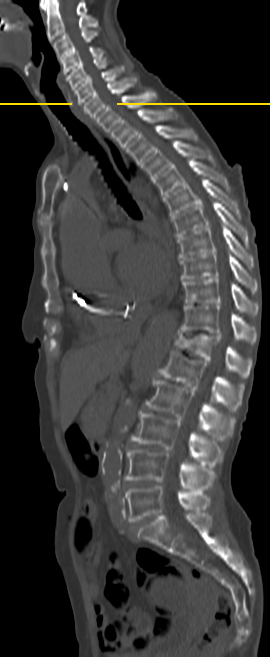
Sagittal CT along the spine; the yellow line, broken over the vertebra, marks the level of the next picture.
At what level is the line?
The line runs through the body of C7.
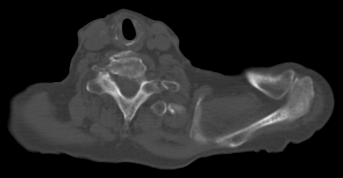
Transverse CT slice, bone window.
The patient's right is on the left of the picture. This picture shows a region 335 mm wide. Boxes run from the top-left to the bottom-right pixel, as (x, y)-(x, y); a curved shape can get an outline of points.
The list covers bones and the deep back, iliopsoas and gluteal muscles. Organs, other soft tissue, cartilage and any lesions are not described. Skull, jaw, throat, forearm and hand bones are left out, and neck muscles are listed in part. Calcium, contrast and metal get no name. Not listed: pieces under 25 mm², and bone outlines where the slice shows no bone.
On this slice:
- Part of C6: (114, 51)-(131, 56)
- C7 vertebra: (92, 57)-(145, 78)
- Part of T1: outline (97, 77) (110, 77) (125, 97) (134, 96) (143, 79) (154, 80) (162, 90) (151, 93) (137, 106) (125, 129) (125, 116) (117, 100) (110, 93) (86, 89) (88, 82)
- Part of T2: (151, 102)-(165, 115)
- Left 1st rib: (162, 80)-(179, 90)
- Left 2nd rib: (165, 103)-(182, 112)
- Left clavicle: (246, 71)-(293, 97)
- Left scapula: outline (294, 77) (307, 77) (311, 81) (313, 96) (306, 111) (291, 121) (263, 126) (235, 145) (213, 140) (278, 109) (287, 100) and (192, 97)-(209, 144)
- Left deep back muscles: (134, 108)-(159, 138)
- Right deep back muscles: (91, 97)-(119, 133)